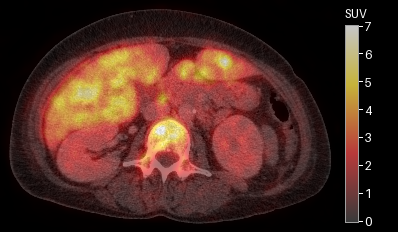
FDG PET/CT, transverse slice; fused image.
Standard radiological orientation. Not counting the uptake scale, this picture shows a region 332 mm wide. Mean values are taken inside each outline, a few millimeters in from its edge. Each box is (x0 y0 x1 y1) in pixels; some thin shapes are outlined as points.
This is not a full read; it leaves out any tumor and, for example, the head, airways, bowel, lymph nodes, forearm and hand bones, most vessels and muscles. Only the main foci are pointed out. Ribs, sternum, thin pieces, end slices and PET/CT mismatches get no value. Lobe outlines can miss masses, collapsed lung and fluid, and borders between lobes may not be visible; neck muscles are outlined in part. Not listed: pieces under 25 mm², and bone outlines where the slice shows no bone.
Abdomen.
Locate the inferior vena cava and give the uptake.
At (143 100 169 119); SUVmean 2.0.
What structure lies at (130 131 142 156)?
Right psoas.
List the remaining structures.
Vertebra: outline 168,119 187,130 190,163 210,175 191,172 182,178 176,171 171,171 162,180 158,167 153,167 144,177 140,166 124,166 124,162 145,157 151,129; SUVmean 4.5
Right deep back muscles: (99 173 158 210); SUVmean 0.8
Liver: outline 146,43 163,45 169,58 165,72 157,81 134,83 138,99 135,112 123,119 103,119 70,130 54,149 50,149 46,139 47,113 53,102 58,109 64,109 65,97 58,96 70,80 104,54 and (181 48 257 79); SUVmean 3.2 away from the focus
Gallbladder: (138 85 149 95)
Pancreas: (167 80 225 104); SUVmean 2.0
Right kidney: (56 122 120 181); SUVmean 2.0
Stomach: (219 82 259 109); SUVmean 1.9
Aorta: (178 103 194 119); SUVmean 1.8
Left deep back muscles: (169 176 226 213); SUVmean 0.7
Left kidney: (212 116 263 176); SUVmean 1.9
Left psoas: (193 134 206 164)
Increased uptake in or close to the right kidney lies at (76 115 83 120); peak SUV 5.1 in this picture.
Focal uptake at the edge of the liver, at (217 56 230 68): peak above SUV 7, the top of the scale.
There is increased uptake at (70 83 99 101), (105 97 127 114), (113 69 123 86), (109 53 125 64) and (57 100 63 105) (highest among them: peak SUV 6.2 in this picture).